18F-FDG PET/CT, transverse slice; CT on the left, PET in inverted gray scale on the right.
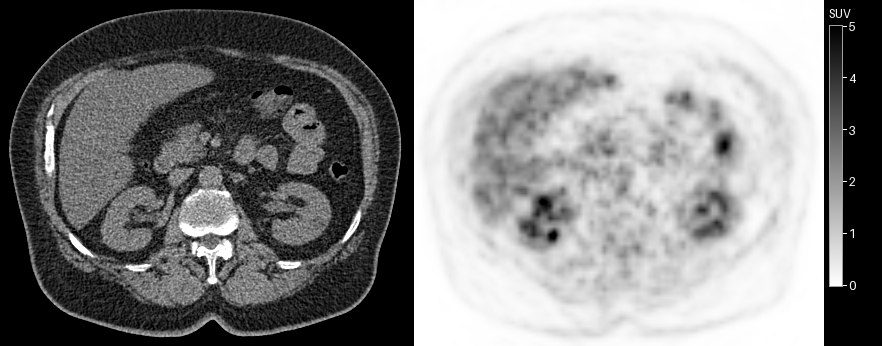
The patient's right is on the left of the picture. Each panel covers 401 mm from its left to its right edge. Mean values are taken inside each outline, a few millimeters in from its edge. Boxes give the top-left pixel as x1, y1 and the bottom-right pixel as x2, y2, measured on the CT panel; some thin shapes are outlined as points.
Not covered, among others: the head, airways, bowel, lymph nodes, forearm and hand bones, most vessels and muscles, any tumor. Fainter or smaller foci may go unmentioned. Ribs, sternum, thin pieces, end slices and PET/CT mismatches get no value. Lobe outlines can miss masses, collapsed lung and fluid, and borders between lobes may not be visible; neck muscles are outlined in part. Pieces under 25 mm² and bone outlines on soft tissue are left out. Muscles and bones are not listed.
Abdomen.
[{"structure": "left kidney", "location": "x1=271 y1=182 x2=330 y2=245", "uptake": "mean SUV 2.4"}, {"structure": "right kidney", "location": "x1=100 y1=186 x2=154 y2=251", "uptake": "mean SUV 3.0"}, {"structure": "liver", "location": "x1=58 y1=62 x2=213 y2=228", "uptake": "mean SUV 2.1"}, {"structure": "pancreas", "location": "x1=165 y1=122 x2=205 y2=161", "uptake": "mean SUV 2.2"}, {"structure": "aorta", "location": "x1=199 y1=166 x2=222 y2=188", "uptake": "mean SUV 1.9"}, {"structure": "IVC", "location": "x1=168 y1=167 x2=191 y2=185", "uptake": "mean SUV 1.9"}]
On PET there is increased uptake at x1=118 y1=226 x2=120 y2=235, x1=122 y1=197 x2=136 y2=215 and x1=134 y1=230 x2=142 y2=240, in or next to the right kidney (brightest of these: peak above the display maximum of SUV 5).
Further areas of uptake in the abdomen or pelvis: x1=306 y1=139 x2=314 y2=151; peak above the display maximum of SUV 5.